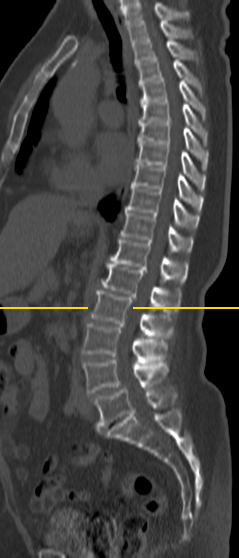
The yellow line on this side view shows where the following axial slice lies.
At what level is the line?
The line crosses the L2 vertebral body.
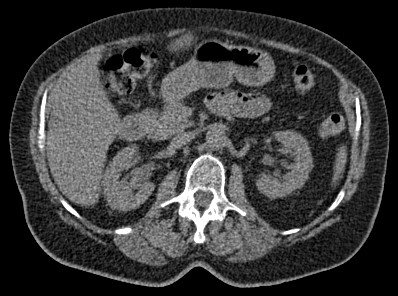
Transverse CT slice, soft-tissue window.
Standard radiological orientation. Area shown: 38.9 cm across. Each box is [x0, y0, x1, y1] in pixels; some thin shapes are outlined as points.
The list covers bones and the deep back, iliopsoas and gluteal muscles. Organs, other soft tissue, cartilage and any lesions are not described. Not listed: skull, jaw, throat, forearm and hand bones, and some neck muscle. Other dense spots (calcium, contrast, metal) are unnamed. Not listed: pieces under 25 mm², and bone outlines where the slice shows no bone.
Structures:
- Part of L1: [189, 207, 216, 241]
- L2: outline 203,155 213,156 221,162 224,168 222,192 231,204 244,211 244,215 238,210 228,209 220,220 211,204 214,193 199,187 193,193 193,204 188,207 187,215 180,214 178,201 162,206 182,194 192,162
- Left rib 11: [331, 190, 344, 209]
- Left rib 12: [283, 228, 299, 234]
- Right rib 11: [62, 199, 77, 215]
- Right rib 12: [115, 228, 130, 232]
- Left paraspinal muscles: [208, 215, 271, 258]
- Right paraspinal muscles: [123, 213, 190, 260]
- Left psoas muscle: [229, 165, 244, 201]
- Right psoas muscle: [159, 170, 178, 197]